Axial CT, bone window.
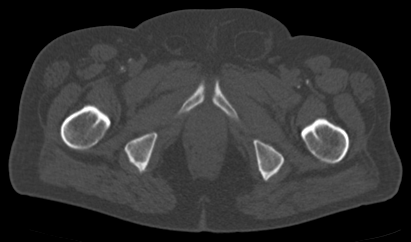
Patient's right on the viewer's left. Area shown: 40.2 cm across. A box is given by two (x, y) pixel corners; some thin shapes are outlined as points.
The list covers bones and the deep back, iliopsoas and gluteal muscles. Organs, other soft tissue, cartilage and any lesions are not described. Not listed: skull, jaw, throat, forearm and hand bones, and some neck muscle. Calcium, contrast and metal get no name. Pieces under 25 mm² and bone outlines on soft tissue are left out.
Pelvis.
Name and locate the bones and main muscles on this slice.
Labeled structures:
- Left ischium: (252, 139)-(283, 180)
- Left pubic bone: outline (217, 79) (223, 95) (234, 108) (239, 123) (229, 120) (212, 101) (212, 92)
- Right ischium: (124, 132)-(157, 172)
- Right pubic bone: (177, 81)-(205, 115)
- Left femur: (300, 118)-(349, 163)
- Right femur: (60, 105)-(110, 150)
- Left gluteus maximus: (240, 167)-(371, 217)
- Right gluteus maximus: (43, 152)-(173, 211)
- Left iliopsoas: (304, 98)-(323, 118)
- Right iliopsoas: (89, 81)-(113, 106)